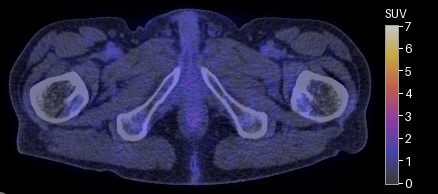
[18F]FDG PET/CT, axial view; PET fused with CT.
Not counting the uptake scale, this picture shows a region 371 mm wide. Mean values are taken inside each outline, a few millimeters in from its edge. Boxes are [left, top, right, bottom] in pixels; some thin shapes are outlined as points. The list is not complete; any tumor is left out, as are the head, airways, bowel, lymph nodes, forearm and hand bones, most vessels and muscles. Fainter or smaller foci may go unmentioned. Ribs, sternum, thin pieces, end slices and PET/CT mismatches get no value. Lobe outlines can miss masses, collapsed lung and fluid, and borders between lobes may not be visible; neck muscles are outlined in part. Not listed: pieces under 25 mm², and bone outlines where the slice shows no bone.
Pelvic level.
Outlined structures:
Left gluteus maximus: [216, 130, 335, 168]; mean SUV 0.6
Right gluteus maximus: [45, 129, 173, 166]; mean SUV 0.6
Left iliopsoas muscle: [285, 62, 303, 77]
Right iliopsoas muscle: [77, 61, 95, 78]
Left ischiopubic ramus and ischium: outline 199,66 206,67 234,101 266,115 264,134 259,137 239,134 230,113 203,80; mean SUV 0.8
Right ischiopubic ramus and ischium: outline 176,67 179,67 179,74 175,85 150,115 146,134 138,140 123,138 117,131 117,116 142,106; mean SUV 0.9
Left femur: [290, 70, 348, 122]; mean SUV 0.6
Right femur: [29, 72, 88, 122]; mean SUV 0.5